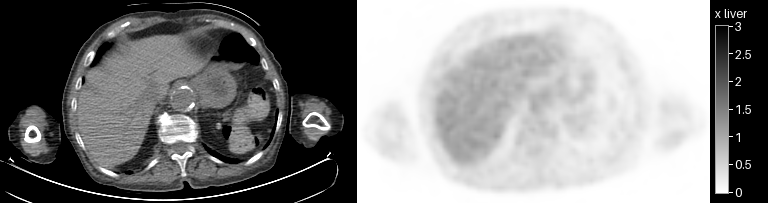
FDG PET/CT, axial slice; CT on the left, PET in inverted gray scale on the right.
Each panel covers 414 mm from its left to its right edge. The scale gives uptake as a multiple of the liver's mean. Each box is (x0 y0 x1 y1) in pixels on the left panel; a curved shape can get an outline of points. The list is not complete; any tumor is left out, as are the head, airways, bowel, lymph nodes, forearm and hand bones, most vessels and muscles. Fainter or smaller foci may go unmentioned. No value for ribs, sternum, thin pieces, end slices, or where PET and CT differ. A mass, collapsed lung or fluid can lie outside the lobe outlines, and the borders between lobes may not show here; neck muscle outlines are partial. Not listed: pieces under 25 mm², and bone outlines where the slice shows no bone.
Lower chest and upper abdomen.
Liver, (77 36 203 167), here 1.0 times the whole liver's mean. Lower lobe of the left lung at (222 50 258 63) and (205 147 236 163). Middle lobe of the right lung: (98 43 107 51). The upper lobe of the left lung is at (221 33 254 51). Spleen at (232 107 250 126) and (228 133 248 153). Stomach with its contents, (191 65 236 108), about 0.6 x liver. Aorta, (169 87 194 110), about 0.8 x liver. IVC: (149 87 159 100). The left paraspinal muscles are at (188 158 233 178), about 0.3 x liver. The right paraspinal muscles are at (139 162 178 182), about 0.3 x liver. Left humerus (303 112 328 129): about 0.2 x liver. Right humerus (25 125 40 142): about 0.2 x liver. The vertebrae (parts of two levels) are at (162 115 193 130) and (161 136 190 142) and (172 152 191 175). Right ribs at (84 54 93 65) and (76 78 80 89) and (72 99 75 110) and (76 133 83 148) and (148 160 156 168) and (101 169 117 176). Left ribs: (261 59 267 68) and (274 80 279 89) and (277 114 281 129) and (245 153 261 164) and (209 156 224 164).